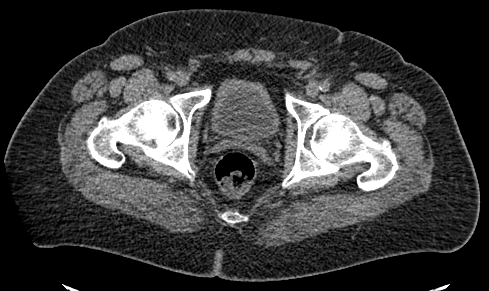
Axial CT, soft-tissue window.
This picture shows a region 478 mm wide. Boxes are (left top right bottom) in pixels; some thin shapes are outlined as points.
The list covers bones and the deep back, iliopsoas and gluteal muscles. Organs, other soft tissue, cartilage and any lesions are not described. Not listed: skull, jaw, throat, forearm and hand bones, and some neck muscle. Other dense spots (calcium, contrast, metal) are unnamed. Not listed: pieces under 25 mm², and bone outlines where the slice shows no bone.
Pelvic level.
Structures:
Left acetabulum, superior pubic ramus and ischium: (283 94 337 187)
Right acetabulum, superior pubic ramus and ischium: outline 208,88 211,90 210,99 193,114 190,123 187,158 193,171 191,179 170,165 155,161 144,150 168,142 178,126 183,125 180,113 175,110 177,115 169,107 171,97
Coccyx or lowest sacrum: (221 211 247 222)
Left femur: (310 113 398 189)
Right femur: (87 99 178 167)
Left gluteus maximus: (260 185 413 246)
Right gluteus maximus: (71 162 200 232)
Right gluteus medius: (75 130 82 139)
Left iliopsoas muscle: (331 85 370 127)
Right iliopsoas muscle: (127 70 160 93)